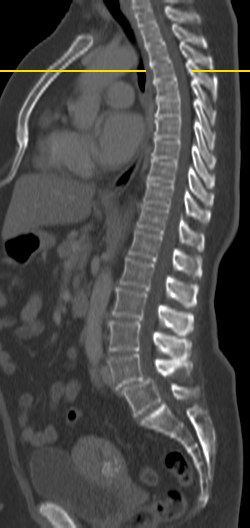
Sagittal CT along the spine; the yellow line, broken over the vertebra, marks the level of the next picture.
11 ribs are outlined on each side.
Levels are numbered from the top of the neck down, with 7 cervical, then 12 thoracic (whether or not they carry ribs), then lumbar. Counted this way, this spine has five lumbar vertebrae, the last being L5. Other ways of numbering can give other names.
The line crosses the T4 vertebral body.
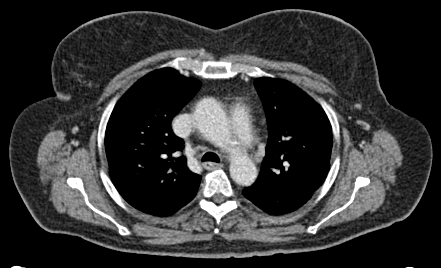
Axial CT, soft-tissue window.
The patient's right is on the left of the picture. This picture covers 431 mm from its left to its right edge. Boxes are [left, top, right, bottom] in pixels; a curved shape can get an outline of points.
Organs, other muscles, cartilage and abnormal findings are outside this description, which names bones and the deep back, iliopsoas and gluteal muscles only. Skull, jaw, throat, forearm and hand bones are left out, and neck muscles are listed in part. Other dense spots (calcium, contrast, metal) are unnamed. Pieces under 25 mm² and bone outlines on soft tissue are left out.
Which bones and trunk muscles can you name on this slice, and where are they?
T4 vertebra at [204, 171, 231, 197] and [201, 201, 236, 220]. Left 2nd rib at [256, 69, 273, 77]. Left 3rd rib at [322, 102, 338, 138]. Left 4th rib at [316, 159, 338, 201]. Right 3rd rib at [97, 101, 113, 149]. The right 4th rib is at [102, 173, 125, 209]. Sternum at [199, 61, 233, 77]. Left scapula: outline 358,177 367,178 369,181 356,191 352,201 347,206 323,221 314,232 311,232 310,227 319,223 349,201. Right scapula at outline 69,178 78,178 82,183 88,202 125,228 127,232 120,233 112,221 94,211 86,203 82,193 68,184. Left deep back muscles: [222, 212, 255, 234]. Right deep back muscles at [182, 213, 213, 234].